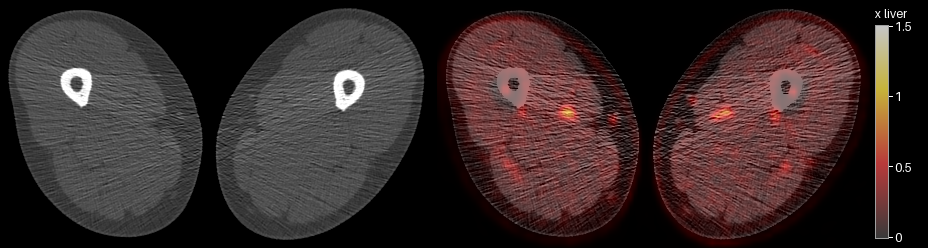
FDG PET/CT, transverse slice (bone window); CT on the left, PET fused with CT on the right.
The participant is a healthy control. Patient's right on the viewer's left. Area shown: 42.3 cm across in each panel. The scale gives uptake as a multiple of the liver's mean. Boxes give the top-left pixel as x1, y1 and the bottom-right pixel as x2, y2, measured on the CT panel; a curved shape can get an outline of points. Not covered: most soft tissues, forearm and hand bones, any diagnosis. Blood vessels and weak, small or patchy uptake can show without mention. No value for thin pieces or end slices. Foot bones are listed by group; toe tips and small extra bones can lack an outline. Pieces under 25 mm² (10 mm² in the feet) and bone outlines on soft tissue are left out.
Thighs.
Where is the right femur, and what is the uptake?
At x1=59 y1=67 x2=93 y2=107; mean uptake 0.2 times the liver's.
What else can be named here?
Left femur: x1=331 y1=69 x2=365 y2=111; mean uptake 0.1 times the liver's